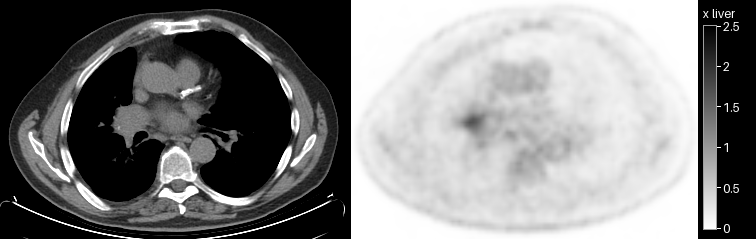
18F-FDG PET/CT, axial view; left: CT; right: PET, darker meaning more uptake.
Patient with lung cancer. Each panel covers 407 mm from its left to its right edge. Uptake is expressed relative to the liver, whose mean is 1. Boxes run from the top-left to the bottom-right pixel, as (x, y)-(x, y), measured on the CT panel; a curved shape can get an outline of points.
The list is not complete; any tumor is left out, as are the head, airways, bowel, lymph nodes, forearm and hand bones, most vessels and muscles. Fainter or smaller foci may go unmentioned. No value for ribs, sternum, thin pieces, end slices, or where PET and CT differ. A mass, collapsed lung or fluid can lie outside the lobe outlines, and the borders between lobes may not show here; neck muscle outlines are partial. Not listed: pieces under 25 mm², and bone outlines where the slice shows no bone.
The slice passes through the chest.
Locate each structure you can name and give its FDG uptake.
Lower lobe of the left lung (201, 106)-(289, 196) and (219, 133)-(228, 140): about 0.3 x liver. Lower lobe of the right lung (76, 136)-(162, 200): about 0.4 x liver. Middle lobe of the right lung at (74, 86)-(130, 130). The upper lobe of the left lung is at (176, 31)-(287, 128), about 0.2 x liver. Upper lobe of the right lung (83, 49)-(136, 117) and (67, 110)-(116, 165): about 0.3 x liver. Left atrium at (158, 108)-(180, 126). The right atrium is at (135, 71)-(140, 82). Aorta (142, 63)-(173, 92) and (189, 137)-(215, 163): about 0.7 x liver. The right ventricular outflow tract where it becomes the main pulmonary artery is at (176, 57)-(200, 87). Pulmonary artery at (127, 118)-(144, 133). Left paraspinal muscles, (186, 197)-(219, 214), about 0.4 x liver. The right paraspinal muscles are at (143, 199)-(176, 215), about 0.4 x liver. Left scapula at (292, 135)-(315, 164). Right scapula: outline (30, 133) (42, 145) (47, 161) (68, 179) (62, 178) (35, 151) (29, 138). Sternum at (164, 20)-(197, 33). Vertebrae (parts of two levels), (160, 148)-(192, 183) and (159, 188)-(197, 202) and (179, 205)-(184, 213), about 0.8 x liver. Right ribs: outline (109, 49) (108, 54) (90, 74) (82, 82) (77, 84) (81, 74) and (61, 102)-(71, 132) and (61, 150)-(73, 174) and outline (79, 184) (108, 209) (101, 209) (87, 200) (79, 191). The left ribs are at (245, 40)-(270, 62) and (280, 77)-(291, 98) and (291, 111)-(298, 133) and (276, 147)-(290, 177) and outline (195, 181) (206, 189) (222, 196) (247, 199) (248, 202) (244, 204) (230, 204) (219, 201) (199, 187).
There is a focus of increased uptake in the chest, right of the midline, next to the pulmonary artery (up to 1.7 x liver), at (114, 116)-(127, 127).